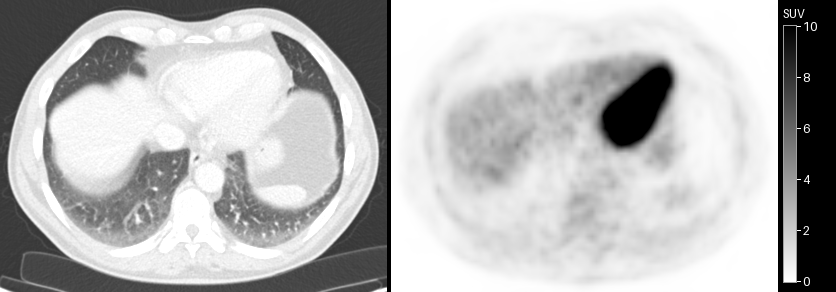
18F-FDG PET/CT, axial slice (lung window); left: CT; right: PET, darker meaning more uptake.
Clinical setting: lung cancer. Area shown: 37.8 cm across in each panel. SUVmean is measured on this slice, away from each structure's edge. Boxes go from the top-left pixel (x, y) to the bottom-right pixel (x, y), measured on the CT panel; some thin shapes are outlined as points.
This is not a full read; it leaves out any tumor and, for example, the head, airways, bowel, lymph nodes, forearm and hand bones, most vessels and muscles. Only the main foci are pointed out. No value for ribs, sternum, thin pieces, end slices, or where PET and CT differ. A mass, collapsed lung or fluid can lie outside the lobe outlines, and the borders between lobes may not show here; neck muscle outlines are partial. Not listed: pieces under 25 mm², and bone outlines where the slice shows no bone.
Lower chest and upper abdomen.
| Structure | Location | Uptake |
|---|---|---|
| liver | (52, 80) to (162, 175) | SUVmean 2.9 |
| left lower lobe | outline (326, 88) (331, 88) (336, 94) (344, 136) (342, 176) (336, 193) (325, 209) (293, 238) (265, 247) (240, 241) (226, 229) (214, 209) (214, 203) (223, 192) (229, 154) (244, 151) (254, 189) (275, 205) (299, 206) (313, 202) (334, 181) (338, 170) (334, 120) (325, 100) (315, 93) | SUVmean 1.3 |
| right lower lobe | (43, 114) to (188, 246) | SUVmean 1.1 |
| right middle lobe | (46, 36) to (147, 113) | SUVmean 0.6 |
| left upper lobe | (272, 31) to (331, 95) | SUVmean 0.5 |
| spleen | (261, 185) to (305, 202) | SUVmean 1.8 |
| stomach | (254, 140) to (281, 167) | SUVmean 3.5 |
| myocardium | (209, 59) to (284, 144) | above SUV 10, the top of the scale |
| right atrium | (172, 102) to (190, 119) | - |
| left ventricle | (260, 77) to (270, 87) | - |
| right ventricle | (174, 49) to (270, 113) | SUVmean 3.6 |
| aorta | (195, 163) to (224, 192) | SUVmean 2.1 |
| inferior vena cava | (154, 123) to (185, 149) | SUVmean 2.3 |
| left deep back muscles | (197, 245) to (247, 269) | SUVmean 1.1 |
| right deep back muscles | (138, 247) to (188, 269) | SUVmean 1.2 |
| vertebrae (parts of two levels) | (160, 190) to (224, 252) and (186, 245) to (199, 255) | SUVmean 2.6 |
| right ribs | (69, 42) to (87, 61) and (40, 80) to (53, 105) and (34, 130) to (42, 158) and (43, 185) to (70, 229) and outline (170, 222) (171, 228) (165, 231) (151, 249) (134, 255) (115, 255) (114, 251) (134, 247) (154, 236) (159, 237) | - |
| left ribs | (311, 48) to (331, 72) and (340, 96) to (350, 125) and (345, 145) to (353, 173) and outline (334, 200) (336, 200) (336, 204) (333, 212) (324, 224) (303, 241) (311, 230) (312, 223) and (211, 223) to (226, 242) and (232, 242) to (276, 256) | - |